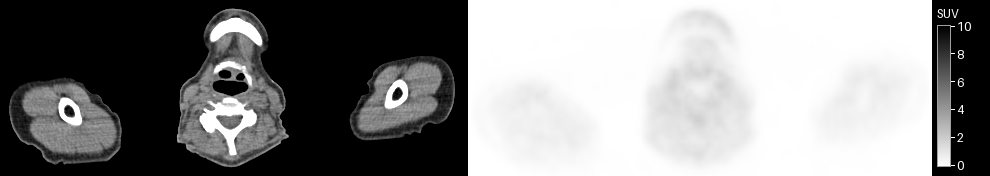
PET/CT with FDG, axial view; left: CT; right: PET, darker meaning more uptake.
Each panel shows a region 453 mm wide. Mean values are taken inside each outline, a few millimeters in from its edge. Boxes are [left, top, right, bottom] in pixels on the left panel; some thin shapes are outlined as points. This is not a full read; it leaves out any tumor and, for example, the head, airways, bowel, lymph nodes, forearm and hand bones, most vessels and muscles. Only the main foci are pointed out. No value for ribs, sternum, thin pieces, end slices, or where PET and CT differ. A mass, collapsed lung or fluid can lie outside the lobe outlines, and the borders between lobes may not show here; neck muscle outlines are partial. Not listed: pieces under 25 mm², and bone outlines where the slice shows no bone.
Level of the middle cervical spine.
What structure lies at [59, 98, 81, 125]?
Right humerus, mean SUV 0.5.
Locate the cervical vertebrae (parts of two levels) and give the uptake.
At [223, 97, 236, 102] and outline 209,102 214,105 221,103 225,108 234,108 241,103 245,111 251,109 254,113 253,124 240,128 234,136 234,153 229,153 228,139 219,128 209,132 200,121 205,109 213,111 215,108; mean SUV 1.2.
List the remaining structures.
Left humerus: [384, 80, 407, 109]; mean SUV 0.4